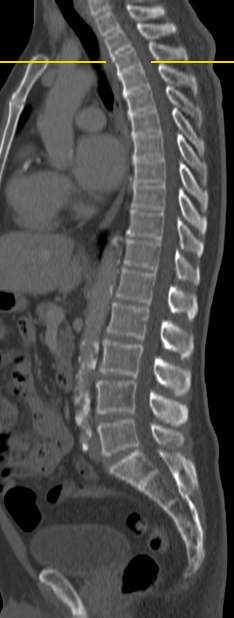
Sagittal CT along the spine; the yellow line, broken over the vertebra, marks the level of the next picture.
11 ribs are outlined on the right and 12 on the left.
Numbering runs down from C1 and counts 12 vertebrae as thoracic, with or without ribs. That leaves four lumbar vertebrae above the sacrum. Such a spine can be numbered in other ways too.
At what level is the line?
Level: T3.
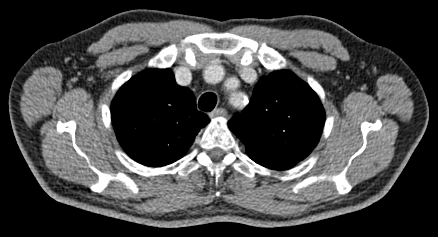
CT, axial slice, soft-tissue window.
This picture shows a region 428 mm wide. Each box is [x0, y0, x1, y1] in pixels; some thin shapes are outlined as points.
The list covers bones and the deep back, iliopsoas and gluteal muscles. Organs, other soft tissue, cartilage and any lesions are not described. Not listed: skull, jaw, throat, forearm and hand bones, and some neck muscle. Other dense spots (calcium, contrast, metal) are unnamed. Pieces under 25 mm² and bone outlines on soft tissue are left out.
T3 vertebra at [200, 118, 233, 148] and [199, 160, 224, 184]. The part of T4 is at [234, 163, 253, 176] and [179, 162, 198, 174] and [197, 152, 210, 161] and [223, 154, 235, 161]. Left 1st rib: [262, 48, 285, 70]. Left 2nd rib: [308, 78, 324, 97]. The left 3rd rib is at [325, 118, 332, 136]. The left 4th rib is at [279, 158, 315, 179] and [236, 148, 273, 174]. The right 1st rib is at [148, 46, 175, 67]. Right 2nd rib at [112, 72, 130, 90]. The right 3rd rib is at [103, 106, 110, 127]. Right 4th rib: outline 194,151 195,155 177,171 148,176 123,164 117,154 121,152 146,168 160,168. The sternum is at [188, 34, 252, 53]. Left clavicle: [241, 50, 253, 64]. The right clavicle is at [184, 47, 195, 65]. Left scapula: outline 377,120 380,127 366,135 365,147 347,168 348,191 338,193 335,182 326,179 296,188 309,176 339,173 362,146 362,123. Right scapula at outline 59,121 75,123 75,143 91,165 108,174 124,173 137,189 110,179 100,191 93,190 91,185 97,179 96,174 76,151 71,135 57,129. The left deep back muscles are at [223, 171, 255, 196]. Right deep back muscles at [177, 169, 210, 196].